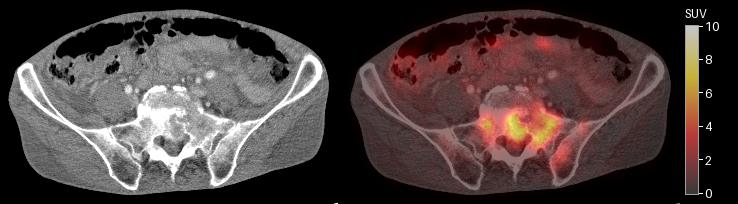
[18F]FDG PET/CT, transverse slice; left: CT; right: fused PET/CT.
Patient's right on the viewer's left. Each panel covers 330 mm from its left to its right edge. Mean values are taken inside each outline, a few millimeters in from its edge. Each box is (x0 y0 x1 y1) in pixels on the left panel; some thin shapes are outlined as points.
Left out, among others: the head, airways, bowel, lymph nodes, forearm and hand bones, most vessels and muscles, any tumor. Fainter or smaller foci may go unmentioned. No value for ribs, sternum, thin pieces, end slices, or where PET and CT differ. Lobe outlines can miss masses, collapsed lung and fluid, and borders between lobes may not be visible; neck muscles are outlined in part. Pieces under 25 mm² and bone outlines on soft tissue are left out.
Pelvis.
| Structure | Location | Uptake |
|---|---|---|
| left iliac artery | (206 70 216 78) | - |
| right iliac artery | (125 86 131 94) | - |
| left iliac vein | (191 84 208 97) | - |
| right iliac vein | (126 95 137 105) | - |
| left deep back muscles | (179 162 206 188) | SUVmean 0.6 |
| right deep back muscles | (142 165 167 191) | SUVmean 0.5 |
| left gluteus maximus | (239 156 268 177) | SUVmean 0.5 |
| right gluteus maximus | (55 156 111 189) | SUVmean 0.5 |
| left gluteus medius | outline 315,87 321,87 322,92 321,106 316,114 300,118 264,154 243,155 246,144 269,119 304,98 | SUVmean 0.5 |
| right gluteus medius | outline 18,99 27,102 52,126 93,150 99,163 80,162 38,140 23,128 15,114 | SUVmean 0.4 |
| left iliacus | outline 289,76 290,88 267,111 247,118 235,114 235,110 240,107 259,106 268,101 | SUVmean 0.9 |
| left psoas | (208 76 236 106) | SUVmean 0.8 |
| right iliopsoas | (48 84 125 126) | SUVmean 0.7 |
| left ilium | outline 306,53 321,64 318,81 310,91 272,112 260,123 239,149 234,161 236,165 227,180 212,185 208,158 215,147 237,123 261,118 285,97 | SUVmean 1.3 |
| right ilium | outline 25,62 31,62 48,100 66,118 85,129 105,127 110,137 124,147 141,170 136,188 126,188 115,180 91,143 43,111 25,94 17,72 | SUVmean 0.9 |
| sacrum | (109 104 234 177) | SUVmean 1.2 away from the foci |
| vertebra | (174 87 184 91) | - |
A focus of increased uptake lies in the sacrum, at (161 110 216 146); peak SUV 7.9 in this picture. Focal uptake in the sacrum, at (138 116 151 135): peak SUV 6.4 in this picture.